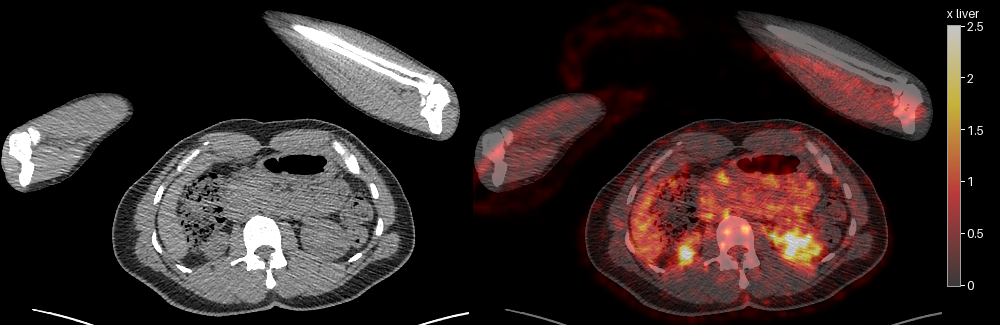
PET/CT with FDG, axial slice; CT on the left, PET fused with CT on the right.
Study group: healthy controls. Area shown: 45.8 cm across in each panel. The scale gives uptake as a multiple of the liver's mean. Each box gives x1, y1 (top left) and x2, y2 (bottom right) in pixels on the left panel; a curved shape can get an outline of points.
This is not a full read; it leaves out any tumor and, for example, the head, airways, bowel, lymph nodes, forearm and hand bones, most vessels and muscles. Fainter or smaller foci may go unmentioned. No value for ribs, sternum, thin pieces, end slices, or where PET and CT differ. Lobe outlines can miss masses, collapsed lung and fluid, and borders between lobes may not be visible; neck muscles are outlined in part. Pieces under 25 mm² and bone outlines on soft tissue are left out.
Abdominal level.
Left kidney, x1=301 y1=220 x2=350 y2=259, mean uptake 1.8 times the liver's. Right kidney x1=204 y1=232 x2=228 y2=257: mean uptake 1.5 times the liver's. Liver outline 209,156 214,157 212,164 183,186 177,200 177,214 185,229 188,251 182,259 175,261 167,254 159,238 156,224 159,205 173,180: mean uptake on this slice 1.0 times the whole liver's mean. The pancreas is at x1=227 y1=177 x2=264 y2=198, mean uptake 0.8 times the liver's. Stomach x1=255 y1=153 x2=337 y2=182: mean uptake 0.5 times the liver's. The aorta is at x1=261 y1=200 x2=275 y2=213. The inferior vena cava is at x1=232 y1=203 x2=251 y2=218. The left deep back muscles are at x1=277 y1=258 x2=339 y2=294, mean uptake 0.2 times the liver's. The right deep back muscles are at x1=194 y1=267 x2=263 y2=300, mean uptake 0.2 times the liver's. Left psoas at x1=281 y1=223 x2=296 y2=246. Right psoas: x1=231 y1=227 x2=242 y2=254. Left humerus x1=421 y1=84 x2=449 y2=133: mean uptake 0.6 times the liver's. The right humerus is at x1=9 y1=132 x2=34 y2=185, mean uptake 0.3 times the liver's. The vertebrae (parts of two levels) are at x1=231 y1=215 x2=285 y2=269 and x1=271 y1=258 x2=279 y2=266 and x1=254 y1=261 x2=263 y2=268 and x1=266 y1=270 x2=274 y2=288, mean uptake 0.8 times the liver's. Right ribs at x1=155 y1=186 x2=163 y2=202 and x1=152 y1=230 x2=160 y2=251 and x1=177 y1=264 x2=190 y2=271. Left ribs: x1=351 y1=166 x2=357 y2=172 and x1=371 y1=184 x2=377 y2=197 and x1=377 y1=218 x2=382 y2=234 and x1=349 y1=253 x2=360 y2=260.
Increased uptake in or close to the left kidney lies at x1=296 y1=233 x2=302 y2=238 and x1=303 y1=233 x2=337 y2=257; highest among them: peak above 2.5 times the liver's mean, the top of the scale. On PET there is increased uptake at x1=208 y1=247 x2=219 y2=259, in or next to the right kidney (peak above 2.5 times the liver's mean, the top of the scale).